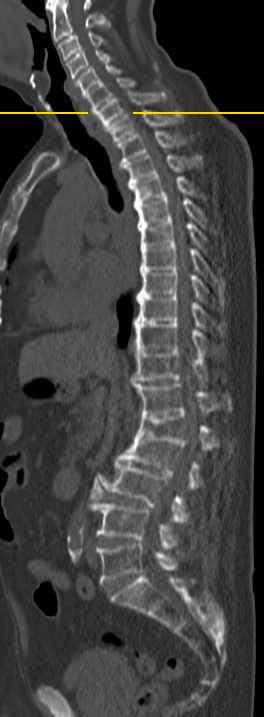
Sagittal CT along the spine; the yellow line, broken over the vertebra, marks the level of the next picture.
Level: C7.
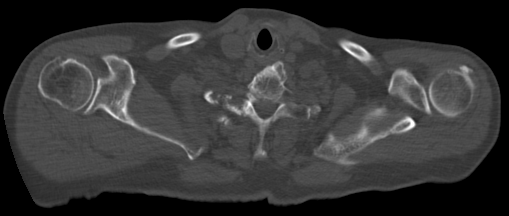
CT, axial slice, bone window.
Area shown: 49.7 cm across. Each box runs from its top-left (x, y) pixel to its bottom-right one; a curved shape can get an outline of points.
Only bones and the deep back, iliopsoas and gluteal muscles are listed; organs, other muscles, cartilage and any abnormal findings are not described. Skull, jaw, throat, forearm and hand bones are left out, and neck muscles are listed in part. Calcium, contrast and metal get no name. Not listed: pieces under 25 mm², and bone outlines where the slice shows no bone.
| Structure | Location |
|---|---|
| part of C6 | (267, 61) to (283, 68) |
| C7 vertebra | (247, 66) to (291, 98) |
| part of T1 | outline (249, 93) (255, 98) (251, 102) (252, 108) (261, 119) (271, 118) (279, 105) (288, 102) (309, 107) (309, 118) (298, 120) (282, 115) (269, 124) (261, 141) (259, 127) (249, 115) (224, 108) (227, 102) (240, 105) and (255, 145) to (264, 155) |
| part of T2 | (222, 118) to (229, 126) |
| left 1st rib | (314, 105) to (319, 112) |
| right 1st rib | (204, 90) to (219, 103) |
| right 2nd rib | (219, 116) to (225, 121) |
| left clavicle | (338, 40) to (375, 66) |
| right clavicle | (164, 32) to (201, 50) |
| left humerus | (427, 64) to (475, 117) |
| right humerus | (38, 57) to (94, 110) |
| left scapula | outline (399, 68) (408, 68) (424, 87) (431, 114) (405, 105) (403, 107) (415, 122) (412, 129) (376, 141) (359, 153) (352, 163) (319, 157) (315, 149) (329, 134) (342, 140) (347, 138) (341, 136) (349, 134) (347, 130) (342, 132) (341, 122) (357, 130) (356, 124) (361, 117) (373, 108) (392, 112) (401, 107) (400, 101) (388, 90) (390, 79) |
| right scapula | outline (104, 53) (114, 54) (130, 65) (134, 75) (130, 97) (133, 112) (139, 120) (154, 131) (179, 140) (192, 151) (198, 151) (192, 159) (179, 146) (137, 131) (101, 109) (84, 113) (94, 93) (96, 79) (108, 73) (108, 66) (101, 57) |
| left deep back muscles (part) | (271, 119) to (300, 156) |
| right deep back muscles (part) | (226, 119) to (256, 155) |